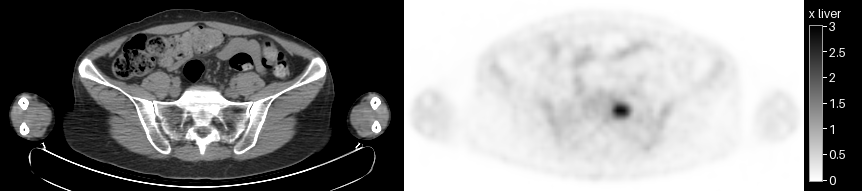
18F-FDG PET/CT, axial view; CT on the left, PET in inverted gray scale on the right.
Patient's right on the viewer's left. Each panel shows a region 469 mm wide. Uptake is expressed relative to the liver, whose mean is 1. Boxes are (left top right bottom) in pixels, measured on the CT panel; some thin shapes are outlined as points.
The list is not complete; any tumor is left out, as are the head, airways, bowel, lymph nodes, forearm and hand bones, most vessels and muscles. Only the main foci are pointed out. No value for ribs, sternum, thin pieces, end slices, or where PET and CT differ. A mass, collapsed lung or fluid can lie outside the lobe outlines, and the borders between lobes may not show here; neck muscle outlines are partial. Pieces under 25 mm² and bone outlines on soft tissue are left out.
Pelvis.
| Structure | Location | Uptake |
|---|---|---|
| right iliac artery | (172 77 180 84) | - |
| left iliac vein | (226 87 237 97) | - |
| right iliac vein | (170 85 179 96) | - |
| left deep back muscles | (207 145 229 159) | - |
| right deep back muscles | (173 141 197 159) | mean uptake 0.3 times the liver's |
| left gluteus maximus | (247 119 294 156) | mean uptake 0.2 times the liver's |
| right gluteus maximus | (107 117 152 154) | mean uptake 0.2 times the liver's |
| left gluteus medius | outline 315,80 320,81 320,87 304,107 285,116 269,130 263,130 268,113 279,98 | mean uptake 0.2 times the liver's |
| right gluteus medius | outline 84,80 120,95 135,111 140,126 131,124 98,103 86,89 | mean uptake 0.3 times the liver's |
| left iliopsoas | (235 73 298 98) | mean uptake 0.3 times the liver's |
| right iliopsoas | (107 72 170 99) | mean uptake 0.3 times the liver's |
| left ilium | outline 315,58 323,62 324,74 276,97 267,108 254,144 245,151 236,153 234,148 248,127 253,103 296,83 | mean uptake 0.6 times the liver's |
| right ilium | outline 86,59 105,80 134,97 152,103 154,121 168,143 168,153 160,152 150,142 135,105 125,94 80,74 79,67 | mean uptake 0.6 times the liver's |
| sacrum | (154 90 250 153) | mean uptake 0.7 times the liver's outside the focus |
A focus of increased uptake lies in the sacrum, at (210 105 223 115); peak uptake 2.9 times the liver's mean.